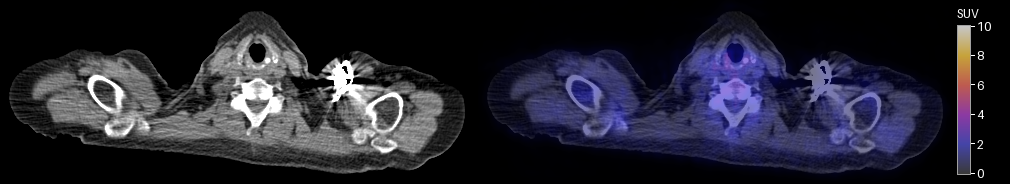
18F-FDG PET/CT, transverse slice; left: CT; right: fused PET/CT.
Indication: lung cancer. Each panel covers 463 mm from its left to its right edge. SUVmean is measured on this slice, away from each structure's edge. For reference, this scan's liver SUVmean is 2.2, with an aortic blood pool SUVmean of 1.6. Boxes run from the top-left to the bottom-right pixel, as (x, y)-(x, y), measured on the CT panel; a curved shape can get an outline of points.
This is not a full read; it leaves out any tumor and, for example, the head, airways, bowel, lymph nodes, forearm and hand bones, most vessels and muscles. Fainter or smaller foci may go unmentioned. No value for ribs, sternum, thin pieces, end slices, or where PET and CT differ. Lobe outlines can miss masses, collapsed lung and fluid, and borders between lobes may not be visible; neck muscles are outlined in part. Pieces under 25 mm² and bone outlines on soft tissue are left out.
The slice passes through the middle of the neck.
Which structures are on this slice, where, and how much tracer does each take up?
On this slice:
- Left deep back muscles (part): (262, 115)-(287, 142); SUVmean about 1.4
- Right deep back muscles (part): (219, 111)-(244, 137); SUVmean about 1.3
- Left clavicle: (352, 130)-(366, 141)
- Right clavicle: (138, 119)-(148, 128)
- Left humerus: (364, 92)-(402, 134); SUVmean about 1.1
- Right humerus: (87, 75)-(124, 116); SUVmean about 1.6
- Left scapula: (366, 130)-(395, 152)
- Right scapula: (106, 109)-(135, 135); SUVmean about 1.1
- Cervical vertebrae (parts of two levels): (234, 78)-(280, 94) and outline (244, 89) (256, 95) (270, 91) (270, 98) (280, 94) (283, 97) (280, 110) (268, 111) (260, 124) (251, 127) (247, 114) (231, 105) (231, 92) (243, 94); SUVmean about 2.5